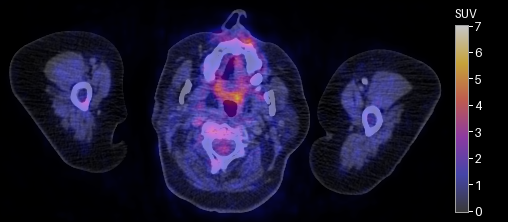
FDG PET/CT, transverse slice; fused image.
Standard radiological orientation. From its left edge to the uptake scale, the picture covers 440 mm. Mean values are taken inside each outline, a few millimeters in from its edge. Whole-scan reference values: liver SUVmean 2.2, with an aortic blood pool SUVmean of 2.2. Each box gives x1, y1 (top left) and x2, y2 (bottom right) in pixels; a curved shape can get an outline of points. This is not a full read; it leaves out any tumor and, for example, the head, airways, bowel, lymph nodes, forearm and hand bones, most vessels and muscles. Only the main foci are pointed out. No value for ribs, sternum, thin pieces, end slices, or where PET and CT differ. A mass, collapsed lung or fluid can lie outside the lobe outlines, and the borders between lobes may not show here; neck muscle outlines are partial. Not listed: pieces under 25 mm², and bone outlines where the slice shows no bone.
Level of the upper cervical spine.
| Structure | Location | Uptake |
|---|---|---|
| left humerus | x1=362 y1=104 x2=382 y2=135 | SUVmean 1.4 |
| right humerus | x1=71 y1=81 x2=91 y2=110 | SUVmean 1.4 |
| cervical vertebra | x1=201 y1=121 x2=248 y2=172 | SUVmean 2.6 |
Focal uptake at the level of the upper neck, near the midline, in front of the spine, at x1=213 y1=78 x2=246 y2=105: peak SUV 5.6 in this picture. Focal uptake at the level of the upper neck, over 4 cm in front of the spine, at x1=240 y1=37 x2=253 y2=46: peak SUV 4.1 in this picture. A focus of increased uptake lies at the level of the upper neck, over 4 cm in front of the spine, at x1=233 y1=58 x2=238 y2=64; peak SUV 3.2 in this picture.